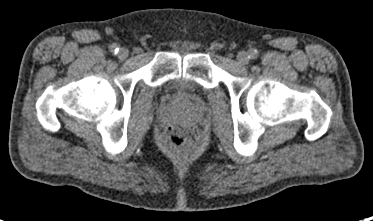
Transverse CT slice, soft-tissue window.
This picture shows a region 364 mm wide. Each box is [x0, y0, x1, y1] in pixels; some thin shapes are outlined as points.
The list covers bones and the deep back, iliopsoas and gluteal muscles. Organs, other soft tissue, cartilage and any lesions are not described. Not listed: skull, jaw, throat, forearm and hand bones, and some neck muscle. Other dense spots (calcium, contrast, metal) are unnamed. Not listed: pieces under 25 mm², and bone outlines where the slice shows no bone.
Pelvic level.
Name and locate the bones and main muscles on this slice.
Left acetabulum, ischium and pubic bone: outline 191,53 204,53 219,69 243,78 247,83 249,81 238,96 238,108 242,113 252,113 264,123 252,156 239,154 233,143 235,126 228,87 221,80 207,88 182,75 184,58. The right acetabulum, ischium and pubic bone are at outline 158,52 177,53 180,74 160,85 148,85 143,80 135,84 130,93 126,145 117,154 111,154 105,149 98,124 102,118 124,106 124,93 115,78 146,66. The left femur is at [247, 79, 331, 139]. Right femur at [36, 76, 115, 130]. Left gluteus maximus: [201, 135, 347, 194]. Right gluteus maximus: [22, 129, 163, 192]. Left iliopsoas: [262, 52, 300, 85]. The right iliopsoas is at [74, 46, 107, 69].